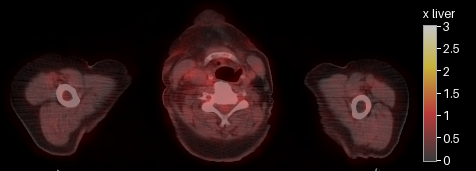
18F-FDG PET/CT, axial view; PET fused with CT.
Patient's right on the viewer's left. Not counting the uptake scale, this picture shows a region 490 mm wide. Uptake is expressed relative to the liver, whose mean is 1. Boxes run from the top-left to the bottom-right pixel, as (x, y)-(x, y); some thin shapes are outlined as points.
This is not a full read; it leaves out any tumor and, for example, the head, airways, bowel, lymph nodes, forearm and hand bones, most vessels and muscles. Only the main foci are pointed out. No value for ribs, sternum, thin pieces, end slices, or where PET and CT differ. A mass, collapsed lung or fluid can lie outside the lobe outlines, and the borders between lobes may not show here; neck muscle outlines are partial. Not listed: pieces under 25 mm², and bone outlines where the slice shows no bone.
The slice passes through the middle of the neck.
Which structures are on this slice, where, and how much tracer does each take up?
The left deep back muscles (part) are at (231, 116)-(244, 129). Right deep back muscles (part): (199, 120)-(212, 129). Left humerus (352, 94)-(370, 118): mean uptake 0.3 times the liver's. Right humerus (56, 84)-(78, 106): mean uptake 0.4 times the liver's. Cervical vertebrae (parts of two levels) (199, 83)-(236, 103) and (238, 101)-(246, 105) and outline (205, 103) (210, 104) (222, 115) (227, 115) (237, 106) (247, 105) (233, 111) (226, 119) (228, 124) (221, 125) (221, 118) (216, 112) (202, 109): mean uptake 0.6 times the liver's.